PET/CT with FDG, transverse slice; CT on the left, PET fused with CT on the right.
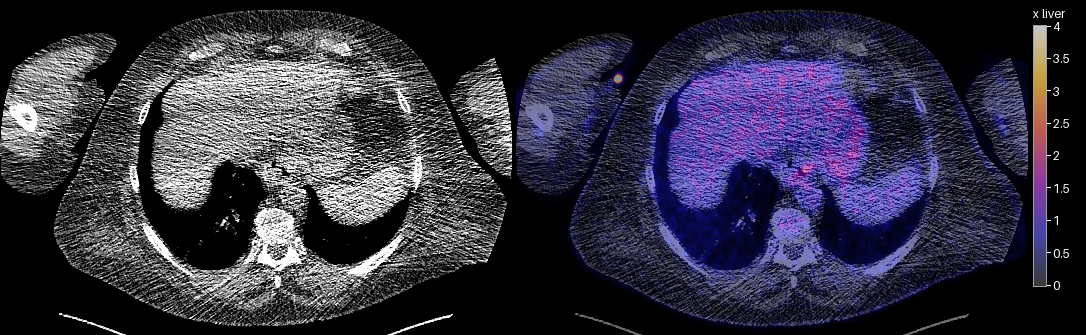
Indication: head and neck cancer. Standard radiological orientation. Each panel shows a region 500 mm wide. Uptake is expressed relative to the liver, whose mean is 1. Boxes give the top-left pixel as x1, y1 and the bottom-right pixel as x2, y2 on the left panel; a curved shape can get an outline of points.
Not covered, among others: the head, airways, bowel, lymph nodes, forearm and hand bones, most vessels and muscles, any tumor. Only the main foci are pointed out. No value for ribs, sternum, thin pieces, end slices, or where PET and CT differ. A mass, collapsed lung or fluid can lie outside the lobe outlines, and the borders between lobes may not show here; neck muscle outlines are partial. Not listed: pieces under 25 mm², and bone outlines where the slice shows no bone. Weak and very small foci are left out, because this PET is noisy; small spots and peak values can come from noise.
Lower chest and upper abdomen.
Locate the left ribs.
At x1=398 y1=93 x2=410 y2=112 and x1=413 y1=156 x2=421 y2=187 and outline 396,238 398,242 392,251 371,270 356,274 348,272 383,251 and x1=295 y1=238 x2=303 y2=253.
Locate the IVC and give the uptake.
At x1=233 y1=145 x2=260 y2=167; about 1.0 x liver.
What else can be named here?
Liver: x1=158 y1=62 x2=329 y2=197; mean uptake on this slice 1.1 times the whole liver's mean
Lower lobe of the right lung: x1=138 y1=160 x2=263 y2=270; about 0.4 x liver
Right paraspinal muscles: x1=215 y1=267 x2=271 y2=295; about 0.3 x liver
Lower lobe of the left lung: x1=302 y1=185 x2=407 y2=265; about 0.3 x liver
Right ribs: x1=139 y1=104 x2=148 y2=123 and x1=130 y1=167 x2=137 y2=192 and outline 145,225 162,243 175,263 191,275 175,266 154,246 145,232 and x1=245 y1=240 x2=259 y2=262
Right humerus: x1=9 y1=103 x2=37 y2=132; about 0.4 x liver
Vertebrae (parts of three levels): x1=257 y1=209 x2=291 y2=234 and x1=288 y1=248 x2=294 y2=254 and x1=260 y1=249 x2=268 y2=257 and x1=258 y1=254 x2=300 y2=269 and x1=276 y1=276 x2=279 y2=285; about 0.9 x liver
Spleen: x1=319 y1=168 x2=400 y2=220; about 0.9 x liver
Middle lobe of the right lung: x1=140 y1=95 x2=163 y2=162
Stomach with its contents: x1=308 y1=129 x2=347 y2=177; about 1.3 x liver
Aorta: x1=279 y1=183 x2=306 y2=211; about 0.9 x liver
Left paraspinal muscles: x1=285 y1=267 x2=335 y2=294; about 0.3 x liver